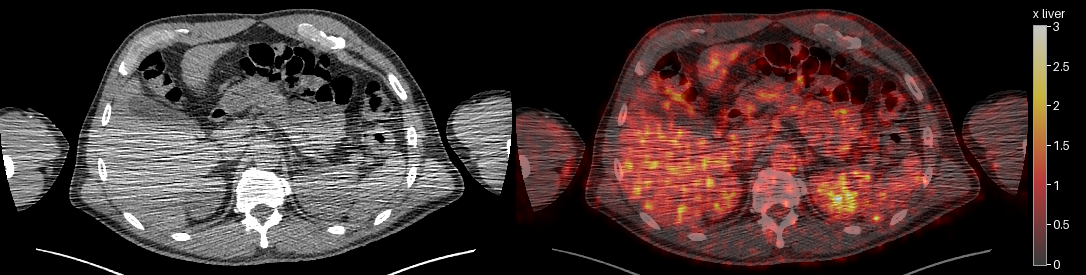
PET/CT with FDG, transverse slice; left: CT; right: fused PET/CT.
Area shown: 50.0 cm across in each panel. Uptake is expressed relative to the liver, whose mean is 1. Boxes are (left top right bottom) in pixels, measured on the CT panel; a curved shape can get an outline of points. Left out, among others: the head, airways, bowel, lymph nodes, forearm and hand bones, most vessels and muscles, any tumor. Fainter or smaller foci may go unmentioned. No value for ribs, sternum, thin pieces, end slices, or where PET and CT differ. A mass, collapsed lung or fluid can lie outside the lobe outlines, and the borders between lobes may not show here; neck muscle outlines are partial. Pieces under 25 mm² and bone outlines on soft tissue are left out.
Abdomen.
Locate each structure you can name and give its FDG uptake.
| Structure | Location | Uptake |
|---|---|---|
| left adrenal gland | (288 150 298 163) | - |
| right adrenal gland | (219 158 234 161) | - |
| gallbladder | (130 96 197 132) | mean uptake 0.6 times the liver's |
| left kidney | (296 165 354 218) | mean uptake 1.5 times the liver's |
| right kidney | (190 179 223 217) | mean uptake 1.3 times the liver's |
| liver | (104 75 220 229) and (179 42 238 108) | mean uptake on this slice 1.1 times the whole liver's mean |
| pancreas | (261 95 321 154) and (351 155 360 160) | mean uptake 0.8 times the liver's |
| spleen | (348 159 404 221) | mean uptake 0.8 times the liver's |
| stomach | (221 75 281 109) | mean uptake 0.8 times the liver's |
| aorta | (253 144 280 167) | mean uptake 0.8 times the liver's |
| inferior vena cava | (221 139 244 157) | mean uptake 0.9 times the liver's |
| portal and splenic vein | (219 125 246 135) and (285 132 295 141) | - |
| left deep back muscles | (271 222 330 250) | mean uptake 0.2 times the liver's |
| right deep back muscles | (197 225 257 253) | mean uptake 0.2 times the liver's |
| right humerus | (3 156 13 176) | - |
| vertebrae (parts of two levels) | (237 168 288 222) and (246 219 279 247) | - |
| right ribs | (103 103 111 124) and (98 159 105 179) and (123 211 142 227) and (172 233 188 239) | - |
| left ribs | (388 74 405 98) and (408 126 416 144) and (408 168 416 185) and (375 210 390 224) and (329 227 345 233) | - |
On PET there is increased uptake at (314 193 326 204) and (329 191 340 210), in or next to the left kidney (highest among them: peak over 3 x liver, where the scale ends).